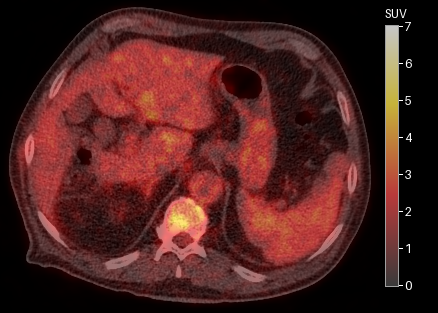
FDG PET/CT, axial slice; fused image.
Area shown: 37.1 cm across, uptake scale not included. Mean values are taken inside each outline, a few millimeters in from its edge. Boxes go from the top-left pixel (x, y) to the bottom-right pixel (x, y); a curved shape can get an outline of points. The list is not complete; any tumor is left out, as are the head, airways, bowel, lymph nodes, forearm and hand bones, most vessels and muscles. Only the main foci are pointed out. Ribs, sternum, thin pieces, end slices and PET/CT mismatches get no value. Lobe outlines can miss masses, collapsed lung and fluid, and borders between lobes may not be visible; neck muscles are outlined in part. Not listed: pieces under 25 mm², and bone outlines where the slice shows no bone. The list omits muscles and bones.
The slice passes through the abdomen.
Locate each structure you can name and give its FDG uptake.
Structures:
- Right adrenal: (146, 175) to (162, 197)
- Gallbladder: (66, 96) to (91, 123) and (95, 118) to (112, 140); mean SUV 1.3
- Liver: (30, 38) to (223, 214); mean SUV 2.3
- Spleen: (236, 153) to (345, 265); mean SUV 2.5
- Stomach with its contents: (216, 63) to (275, 188); mean SUV 1.6
- Aorta: (189, 170) to (222, 202); mean SUV 2.2
- IVC: (156, 153) to (182, 172); mean SUV 2.0
- Portal or splenic vein: outline (141, 118) (145, 118) (145, 120) (143, 121) (143, 129) (137, 133) (135, 139) (135, 145) (137, 146) (131, 154) (124, 154) (121, 149) (126, 145) (127, 133) (135, 131) (135, 127) and (276, 199) to (285, 206)
There is a focus of increased uptake in the spine (SUV up to 4.9 here), at (170, 212) to (187, 227).